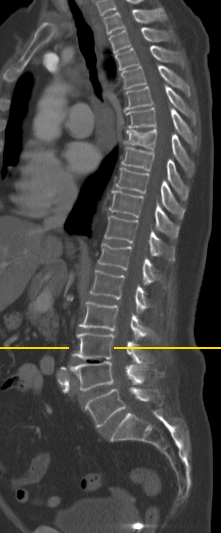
Sagittal CT along the spine; the yellow line, broken over the vertebra, marks the level of the next picture.
The line runs through the body of L3.
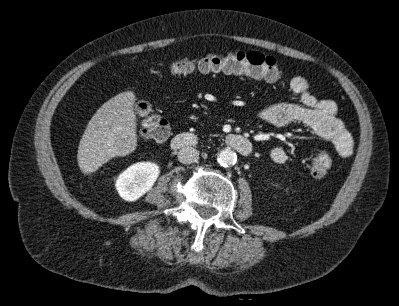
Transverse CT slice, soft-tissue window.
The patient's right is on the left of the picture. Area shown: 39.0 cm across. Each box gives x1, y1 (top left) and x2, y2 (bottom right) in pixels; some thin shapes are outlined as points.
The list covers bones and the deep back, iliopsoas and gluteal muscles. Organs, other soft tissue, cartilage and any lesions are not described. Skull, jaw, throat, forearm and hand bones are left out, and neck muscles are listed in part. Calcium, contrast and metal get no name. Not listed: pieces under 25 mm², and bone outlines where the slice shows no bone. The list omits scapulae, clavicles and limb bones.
| Structure | Location |
|---|---|
| L3 vertebra | outline 199,170 218,173 230,181 235,192 232,217 244,232 211,223 202,235 201,249 196,251 193,244 199,226 187,219 179,220 165,210 184,203 202,220 209,220 219,212 215,206 188,200 187,195 177,188 177,184 184,186 |
| left deep back muscles | x1=207 y1=232 x2=261 y2=269 |
| right deep back muscles | x1=133 y1=220 x2=192 y2=262 |
| left psoas | x1=237 y1=179 x2=250 y2=219 |
| right psoas | x1=147 y1=173 x2=170 y2=205 |